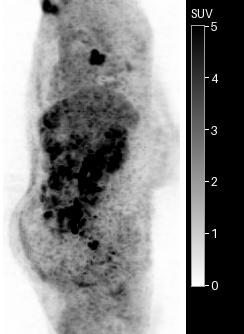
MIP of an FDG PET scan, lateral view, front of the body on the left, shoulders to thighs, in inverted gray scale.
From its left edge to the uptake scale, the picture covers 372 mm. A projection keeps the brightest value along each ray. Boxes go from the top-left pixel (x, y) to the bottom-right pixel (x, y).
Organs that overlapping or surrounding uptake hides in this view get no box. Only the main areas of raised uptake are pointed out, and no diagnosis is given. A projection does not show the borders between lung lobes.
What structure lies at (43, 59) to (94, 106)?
Heart, peak SUV 3.8 in this picture.
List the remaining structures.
Kidney region: (76, 120) to (129, 187); peak above SUV 5, the top of the scale
Focal uptake at the level of the chest, at (88, 48) to (106, 66): peak above SUV 5, the top of the scale. Focal uptake at the level of the lower neck, at (42, 0) to (58, 15): peak above SUV 5, the top of the scale. Focal uptake at the level of the lower chest or upper abdomen, at (42, 113) to (60, 133): peak above SUV 5, the top of the scale. Focal uptake at the level of the chest, at (61, 99) to (69, 107): peak SUV 4.7 in this picture. There is a focus of increased uptake at the level of the lower chest or upper abdomen (peak SUV 4.6 in this picture), at (87, 106) to (96, 113).
Further areas of uptake project over the abdomen or pelvis at (54, 205) to (80, 228), (79, 186) to (103, 216), (56, 158) to (80, 180), (65, 132) to (88, 154), (45, 137) to (66, 156) and (82, 175) to (98, 190); brightest of these: peak above SUV 5, the top of the scale.